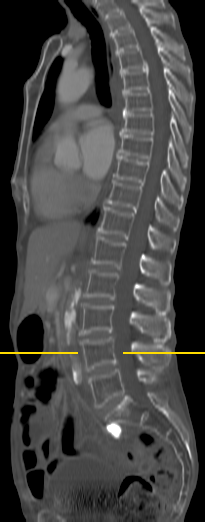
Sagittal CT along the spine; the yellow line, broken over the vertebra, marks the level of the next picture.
The line crosses the L4 vertebral body.
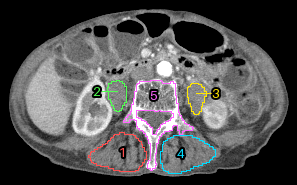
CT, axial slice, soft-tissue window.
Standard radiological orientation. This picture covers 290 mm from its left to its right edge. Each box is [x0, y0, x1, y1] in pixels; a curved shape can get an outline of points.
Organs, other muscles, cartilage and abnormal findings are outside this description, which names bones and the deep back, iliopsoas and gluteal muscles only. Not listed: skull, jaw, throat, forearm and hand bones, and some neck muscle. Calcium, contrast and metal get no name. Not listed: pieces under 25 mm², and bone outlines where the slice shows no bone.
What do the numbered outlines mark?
1: right deep back muscles
2: right psoas
3: left psoas
4: left deep back muscles
5: L4 vertebra